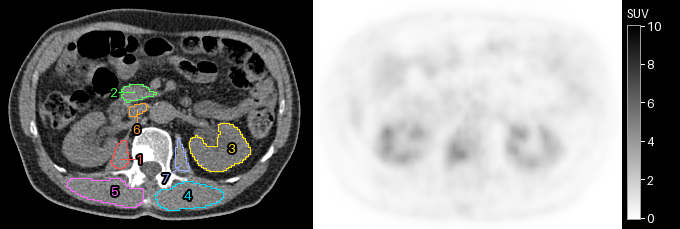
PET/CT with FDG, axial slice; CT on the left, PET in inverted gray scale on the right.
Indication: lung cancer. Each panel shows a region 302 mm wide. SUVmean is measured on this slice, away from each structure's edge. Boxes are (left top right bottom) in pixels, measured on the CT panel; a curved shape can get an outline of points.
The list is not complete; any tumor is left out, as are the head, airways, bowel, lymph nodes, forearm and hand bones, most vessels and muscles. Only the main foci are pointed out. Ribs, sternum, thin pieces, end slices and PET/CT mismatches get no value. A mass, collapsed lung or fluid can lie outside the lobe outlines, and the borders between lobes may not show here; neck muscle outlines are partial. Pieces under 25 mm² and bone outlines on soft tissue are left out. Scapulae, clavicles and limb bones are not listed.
Abdominal level.
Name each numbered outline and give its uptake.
1: right psoas, SUVmean about 0.8
2: pancreas, SUVmean about 1.3
3: left kidney, SUVmean about 2.2
4: left deep back muscles, SUVmean about 0.6
5: right deep back muscles, SUVmean about 0.6
6: inferior vena cava
7: left psoas, SUVmean about 0.6
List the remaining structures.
Right kidney: (63 112 111 167); SUVmean about 2.7
Aorta: (150 101 176 123); SUVmean about 1.5
Vertebra: (113 128 186 187); SUVmean about 2.0 outside the focus
Right ribs: (30 121 36 133) and (53 164 63 170)
Left ribs: (280 100 283 111) and (261 146 273 160) and (227 177 239 180)
There is a focus of increased uptake in the spine (peak SUV 4.3 in this picture), at (140 148 150 156).